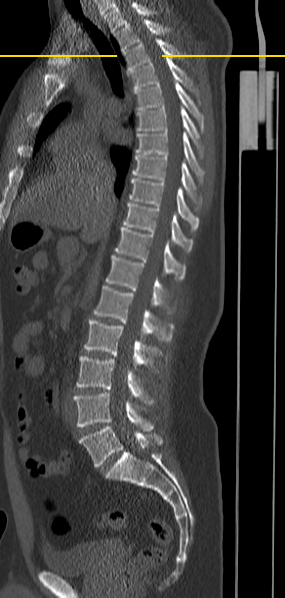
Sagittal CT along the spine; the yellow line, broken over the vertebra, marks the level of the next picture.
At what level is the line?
Level: T3.
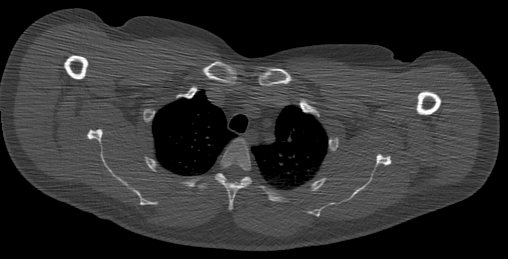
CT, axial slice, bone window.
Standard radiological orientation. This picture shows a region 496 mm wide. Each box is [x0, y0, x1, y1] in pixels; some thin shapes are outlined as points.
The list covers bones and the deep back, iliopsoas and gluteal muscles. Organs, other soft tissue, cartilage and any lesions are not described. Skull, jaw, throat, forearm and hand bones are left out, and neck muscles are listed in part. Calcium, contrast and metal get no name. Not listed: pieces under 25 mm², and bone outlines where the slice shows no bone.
[{"structure": "T3 vertebra", "location": "[221, 139, 250, 170] and [215, 177, 251, 209]"}, {"structure": "part of T4", "location": "[215, 173, 225, 178] and [241, 177, 250, 181]"}, {"structure": "left 1st rib", "location": "[300, 100, 319, 116]"}, {"structure": "left 2nd rib", "location": "[329, 137, 337, 150]"}, {"structure": "left 3rd rib", "location": "[311, 177, 325, 190]"}, {"structure": "left 4th rib", "location": "[259, 185, 285, 201]"}, {"structure": "right 1st rib", "location": "[177, 87, 196, 98]"}, {"structure": "right 2nd rib", "location": "[143, 110, 154, 121]"}, {"structure": "right 3rd rib", "location": "[146, 157, 156, 170]"}, {"structure": "right 4th rib", "location": "[182, 178, 200, 186]"}, {"structure": "left clavicle", "location": "[259, 68, 291, 87]"}, {"structure": "right clavicle", "location": "[202, 61, 236, 84]"}, {"structure": "left humerus", "location": "[416, 90, 441, 115]"}, {"structure": "right humerus", "location": "[64, 55, 88, 79]"}, {"structure": "left scapula", "location": "outline 379,153 390,156 391,161 388,165 379,165 364,188 345,201 326,206 319,215 307,211 332,202 340,202 349,197 369,179"}, {"structure": "right scapula", "location": "outline 99,128 102,130 102,153 107,165 145,199 156,203 141,204 137,196 107,169 101,159 99,143 87,137 90,129"}, {"structure": "left deep back muscles", "location": "[237, 188, 263, 213]"}, {"structure": "right deep back muscles", "location": "[197, 184, 227, 210]"}]